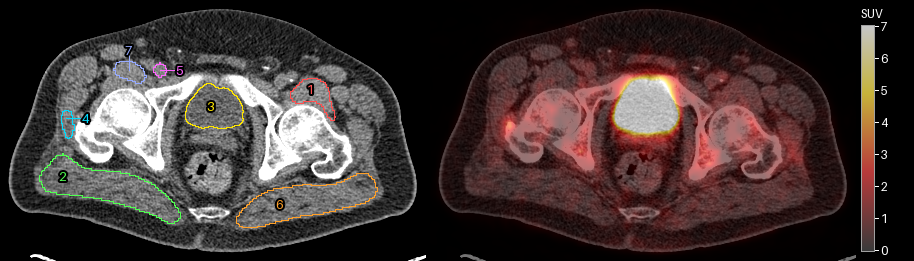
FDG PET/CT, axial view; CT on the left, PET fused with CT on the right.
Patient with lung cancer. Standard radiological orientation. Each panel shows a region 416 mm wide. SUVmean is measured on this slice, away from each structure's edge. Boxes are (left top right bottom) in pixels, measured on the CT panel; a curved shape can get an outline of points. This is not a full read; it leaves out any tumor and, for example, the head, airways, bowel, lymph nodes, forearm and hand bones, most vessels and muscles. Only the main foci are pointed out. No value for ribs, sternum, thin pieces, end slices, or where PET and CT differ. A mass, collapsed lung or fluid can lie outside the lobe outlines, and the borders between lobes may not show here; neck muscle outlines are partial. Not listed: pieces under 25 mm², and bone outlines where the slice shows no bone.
The slice passes through the pelvis.
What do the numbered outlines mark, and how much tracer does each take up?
1: left iliopsoas, SUVmean about 0.9
2: right gluteus maximus, SUVmean about 0.6
3: urinary bladder, peak over SUV 7, where the scale ends
4: right gluteus medius
5: right external iliac or femoral vein
6: left gluteus maximus, SUVmean about 0.7
7: right iliopsoas, SUVmean about 0.6
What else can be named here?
Left external iliac or femoral artery: (287 71 297 81)
Right external iliac or femoral artery: (144 59 154 69)
Left external iliac or femoral vein: (275 73 286 87)
Left acetabulum, ischium and pubic bone: outline 226,75 243,76 262,95 280,105 281,112 274,122 275,134 280,133 281,138 297,151 295,154 300,160 281,167 268,180 262,180 258,174 266,154 269,121 266,110 260,104 250,106 227,87 222,81; SUVmean about 2.1
Right acetabulum, superior pubic ramus and ischium: outline 198,73 209,78 202,80 188,97 175,100 166,108 160,136 163,167 153,169 141,155 124,144 155,121 156,110 149,104 145,91 178,84; SUVmean about 1.7
Coccyx or lowest sacrum: (190 207 228 218)
Left femur: (279 105 351 178); SUVmean about 1.1
Right femur: (75 88 150 161); SUVmean about 1.1